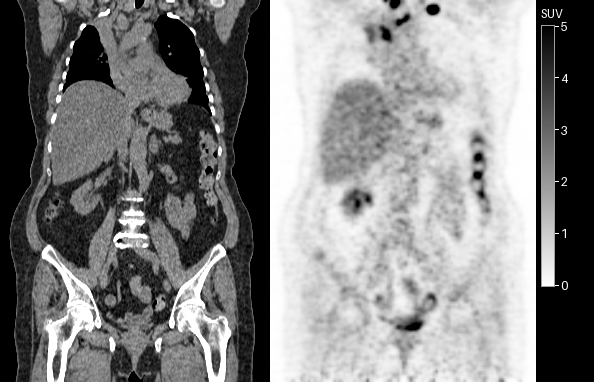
FDG PET/CT, coronal slice; left: CT; right: PET, darker meaning more uptake.
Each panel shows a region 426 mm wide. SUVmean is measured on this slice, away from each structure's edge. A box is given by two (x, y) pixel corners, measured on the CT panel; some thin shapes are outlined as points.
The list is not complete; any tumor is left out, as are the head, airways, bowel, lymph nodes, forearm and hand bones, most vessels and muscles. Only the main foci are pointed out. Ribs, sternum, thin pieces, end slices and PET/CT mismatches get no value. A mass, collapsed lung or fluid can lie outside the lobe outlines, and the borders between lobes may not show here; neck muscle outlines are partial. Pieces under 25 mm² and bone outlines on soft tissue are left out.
The plane lies in the middle of the trunk.
Outlined structures:
- Left adrenal gland: (149, 133)-(160, 153)
- Urinary bladder: (128, 322)-(152, 330); peak above SUV 5, the top of the scale
- Left kidney: (175, 185)-(177, 188) and (180, 176)-(183, 179)
- Right kidney: (70, 178)-(99, 214); SUVmean 2.9
- Liver: (51, 81)-(124, 184) and (127, 118)-(133, 134); SUVmean 2.2
- Left lower lobe: (203, 103)-(209, 111)
- Right lower lobe: (95, 73)-(112, 85) and (62, 73)-(73, 89) and (70, 64)-(75, 66)
- Right middle lobe: (68, 66)-(96, 80) and (101, 67)-(108, 74)
- Left upper lobe: (155, 17)-(208, 104); SUVmean 0.5
- Right upper lobe: (69, 26)-(107, 72); SUVmean 0.5
- Pancreas: (169, 133)-(181, 143)
- Stomach: (146, 112)-(171, 130); SUVmean 2.3
- Left thyroid lobe: (144, 0)-(149, 6)
- Right thyroid lobe: (125, 0)-(134, 10)
- Myocardium: outline (166, 71) (182, 77) (189, 88) (189, 94) (186, 98) (173, 106) (160, 106) (153, 100) (171, 101) (182, 93) (182, 88) (178, 81) (173, 78) (160, 78) (161, 73); SUVmean 1.3
- Left atrium: (146, 77)-(157, 94)
- Right atrium: (111, 75)-(142, 100); SUVmean 1.9
- Left ventricle: (153, 79)-(181, 100); SUVmean 1.6
- Aorta: (130, 127)-(148, 190) and (123, 24)-(151, 50) and (122, 67)-(137, 80); SUVmean 1.6
- Left iliac artery: (151, 253)-(159, 263)
- Right iliac artery: (100, 264)-(108, 278)
- Left iliac vein: (134, 245)-(152, 261) and (163, 279)-(170, 291); SUVmean 1.6
- Right iliac vein: (106, 245)-(116, 263) and (100, 272)-(107, 287); SUVmean 1.7
- Inferior vena cava: outline (125, 95) (134, 101) (138, 101) (138, 106) (132, 110) (126, 120) (126, 153) (123, 158) (120, 158) (117, 153) (116, 142) (123, 126); SUVmean 1.9
- Portal and splenic vein: (163, 137)-(169, 139)
- Pulmonary artery: (128, 43)-(152, 68); SUVmean 1.6
- Left gluteus medius: (213, 258)-(234, 310); SUVmean 1.0
- Right gluteus medius: (33, 260)-(55, 319); SUVmean 0.9
- Left gluteus minimus: (202, 273)-(216, 314); SUVmean 0.9
- Right gluteus minimus: (50, 270)-(67, 314); SUVmean 0.8
- Left iliopsoas: outline (155, 219) (160, 221) (168, 230) (180, 265) (184, 270) (202, 255) (208, 253) (204, 265) (183, 284) (172, 284) (161, 265) (157, 249) (153, 244) (151, 231) (151, 223); SUVmean 1.0
- Right iliopsoas: outline (109, 210) (112, 210) (113, 220) (108, 248) (105, 251) (104, 261) (96, 275) (96, 280) (93, 284) (87, 285) (67, 269) (62, 258) (78, 268) (87, 267) (92, 238); SUVmean 0.9
- Left ilium and acetabulum: outline (217, 243) (222, 245) (224, 254) (210, 266) (201, 281) (199, 299) (204, 303) (204, 308) (199, 310) (188, 306) (174, 316) (174, 325) (170, 327) (169, 320) (172, 314) (172, 307) (180, 286) (205, 265) (214, 245); SUVmean 1.4
- Left inferior pubic (ischiopubic) ramus: (155, 337)-(160, 351)
- Left acetabulum: (177, 324)-(180, 329)
- Right ilium and acetabulum: outline (46, 245) (50, 245) (66, 269) (89, 288) (91, 299) (96, 305) (100, 322) (99, 327) (92, 327) (91, 329) (91, 316) (81, 308) (70, 308) (68, 306) (68, 288) (62, 273) (53, 263) (42, 257) (42, 251); SUVmean 1.5
- Right inferior pubic (ischiopubic) ramus: (109, 337)-(114, 351)
- Left clavicle: (166, 0)-(173, 1)
- Left femur: (177, 305)-(230, 381); SUVmean 1.0
- Right femur: (45, 305)-(92, 381); SUVmean 1.0
- Left humerus: (210, 0)-(223, 6)
- Right humerus: (57, 0)-(66, 1)
- Vertebrae (parts of three levels): (127, 198)-(141, 199) and (124, 208)-(142, 214) and (113, 219)-(146, 241) and (115, 243)-(131, 248) and (142, 243)-(145, 246)
- Right ribs: (98, 9)-(108, 16) and (80, 24)-(85, 29) and (70, 41)-(74, 48) and (65, 58)-(69, 65) and (62, 71)-(65, 80) and (59, 84)-(63, 91) and (56, 95)-(60, 102) and (51, 114)-(55, 123) and (47, 142)-(50, 151) and (47, 169)-(50, 175)
- Left ribs: (167, 13)-(178, 18) and (190, 28)-(194, 35) and (199, 49)-(203, 55) and (202, 67)-(206, 74) and (205, 82)-(208, 91) and (209, 95)-(212, 102) and (210, 107)-(214, 113) and (215, 124)-(219, 132) and (218, 146)-(220, 154) and (216, 170)-(220, 179)
On PET there is increased uptake at (127, 326)-(130, 327) and (133, 322)-(151, 330), in or next to the urinary bladder (brightest of these: peak above SUV 5, the top of the scale). On PET there is increased uptake at (84, 198)-(89, 207) and (95, 195)-(99, 201), in or next to the right kidney (highest among them: peak above SUV 5, the top of the scale).
A focus of increased uptake lies in the lower neck or upper chest, left of the midline, next to the left upper lobe, at (156, 4)-(169, 14); peak above SUV 5, the top of the scale. Focal uptake in the lower neck, right of the midline, next to the right thyroid lobe, at (113, 0)-(130, 8): peak above SUV 5, the top of the scale. There is a focus of increased uptake in the chest, right of the midline (peak above SUV 5, the top of the scale), at (109, 24)-(121, 42). Focal uptake in the lower neck or upper chest, near the midline, at (124, 13)-(140, 25): peak above SUV 5, the top of the scale. There is a focus of increased uptake in the chest, right of the midline, next to the right upper lobe (peak SUV 3.3 in this picture), at (97, 28)-(103, 40).
There is increased uptake outside the named organs at (203, 172)-(211, 179), (204, 154)-(211, 160) and (209, 191)-(212, 197) (brightest of these: peak above SUV 5, the top of the scale).